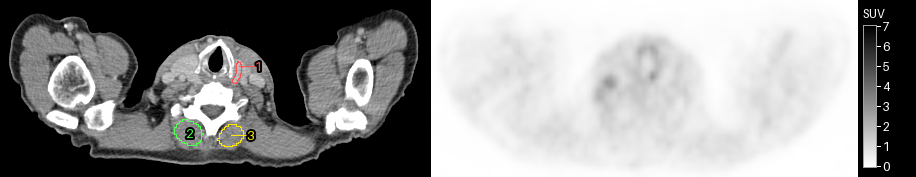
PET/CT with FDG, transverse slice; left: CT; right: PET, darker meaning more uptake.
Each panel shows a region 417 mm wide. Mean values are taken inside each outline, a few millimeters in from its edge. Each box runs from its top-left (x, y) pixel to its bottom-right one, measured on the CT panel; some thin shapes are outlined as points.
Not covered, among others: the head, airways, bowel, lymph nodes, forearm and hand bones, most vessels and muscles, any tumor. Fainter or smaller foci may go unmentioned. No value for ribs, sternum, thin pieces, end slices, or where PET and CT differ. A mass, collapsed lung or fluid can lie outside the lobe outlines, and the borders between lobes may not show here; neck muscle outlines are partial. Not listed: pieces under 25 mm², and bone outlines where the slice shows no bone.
Level of the lower cervical spine.
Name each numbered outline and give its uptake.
1: left lobe of the thyroid
2: right paraspinal muscles (part), mean SUV 0.9
3: left paraspinal muscles (part), mean SUV 0.8
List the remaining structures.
Right lobe of the thyroid: (188, 71) to (197, 81)
Left clavicle: (325, 113) to (335, 132)
Right clavicle: (85, 102) to (115, 128); mean SUV 0.6
Left humerus: (342, 58) to (372, 110); mean SUV 0.9
Right humerus: (48, 55) to (94, 110); mean SUV 0.7
Left scapula: (335, 107) to (366, 130); mean SUV 0.7
Right scapula: (47, 107) to (83, 128); mean SUV 0.4
Vertebrae (parts of three levels): (210, 83) to (225, 89) and (181, 86) to (247, 134) and (171, 104) to (182, 115); mean SUV 1.1
There is a focus of increased uptake in the lower neck, right of the midline, in front of the spine (SUV up to 2.8 here), at (174, 79) to (181, 86).